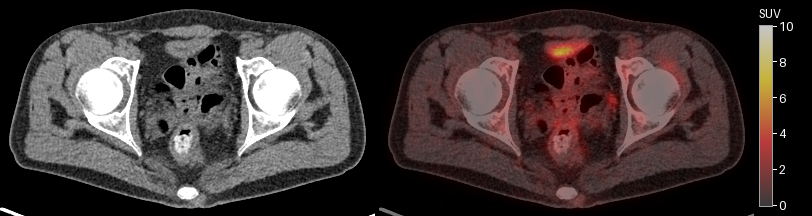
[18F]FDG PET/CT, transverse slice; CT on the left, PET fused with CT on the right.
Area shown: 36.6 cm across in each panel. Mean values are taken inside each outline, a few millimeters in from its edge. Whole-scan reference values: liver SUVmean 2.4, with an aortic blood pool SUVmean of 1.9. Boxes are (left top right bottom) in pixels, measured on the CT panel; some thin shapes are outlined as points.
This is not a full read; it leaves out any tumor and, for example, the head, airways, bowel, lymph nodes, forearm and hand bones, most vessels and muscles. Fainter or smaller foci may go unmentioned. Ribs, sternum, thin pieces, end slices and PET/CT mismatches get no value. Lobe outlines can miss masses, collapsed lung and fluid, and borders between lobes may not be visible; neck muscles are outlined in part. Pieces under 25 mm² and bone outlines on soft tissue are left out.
Pelvis.
Anatomy and uptake:
Urinary bladder: (166 41 201 56); peak SUV 6.4 in this picture
Left external iliac or femoral artery: (254 38 264 47)
Right external iliac or femoral artery: (117 38 125 47)
Left external iliac or femoral vein: (240 41 255 56)
Right external iliac or femoral vein: (126 44 138 57)
Left gluteus maximus: (211 129 347 188); SUVmean 0.6
Right gluteus maximus: outline 37,129 65,140 101,144 119,152 161,178 165,190 151,190 87,165 33,156 29,151 29,141; SUVmean 0.6
Left gluteus medius: (310 86 342 136); SUVmean 0.8
Right gluteus medius: (29 72 61 131); SUVmean 0.7
Left gluteus minimus: outline 319,66 327,72 324,100 309,119 302,122 300,114 316,90; SUVmean 0.8
Right gluteus minimus: outline 57,72 59,72 59,85 78,111 79,120 68,116 54,99 53,89; SUVmean 0.8
Left iliopsoas: (262 35 302 60); SUVmean 0.9
Right iliopsoas: (72 33 113 57); SUVmean 0.7
Left hip bone around the acetabulum: (236 57 293 153); SUVmean 1.3
Right hip bone around the acetabulum: (86 57 139 147); SUVmean 1.2
Coccyx or lowest sacrum: (179 188 196 199)
Left femur: (253 67 301 115); SUVmean 0.6
Right femur: (75 67 123 114); SUVmean 0.6